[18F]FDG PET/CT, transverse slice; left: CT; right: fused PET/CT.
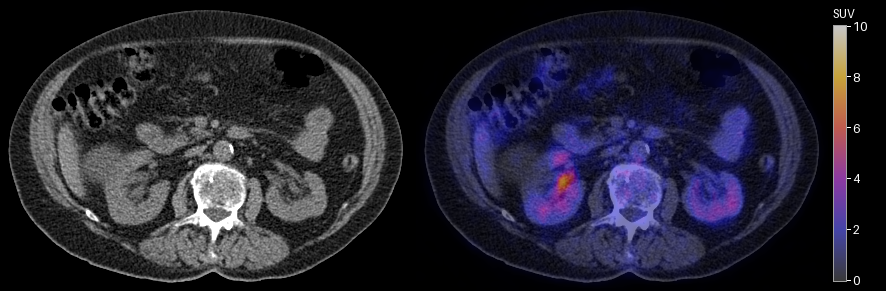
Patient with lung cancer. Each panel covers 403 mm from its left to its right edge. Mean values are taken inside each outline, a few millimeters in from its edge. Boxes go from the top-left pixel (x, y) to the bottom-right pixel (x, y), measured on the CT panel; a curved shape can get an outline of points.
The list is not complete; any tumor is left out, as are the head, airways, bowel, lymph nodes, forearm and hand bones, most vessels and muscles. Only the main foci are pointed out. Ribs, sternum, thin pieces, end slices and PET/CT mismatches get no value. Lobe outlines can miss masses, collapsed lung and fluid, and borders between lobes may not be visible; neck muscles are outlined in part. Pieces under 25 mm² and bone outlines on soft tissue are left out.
Abdomen.
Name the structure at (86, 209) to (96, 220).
Right rib.
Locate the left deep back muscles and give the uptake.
At (219, 231) to (282, 265); SUVmean 0.8.
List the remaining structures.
Vertebra: (177, 164) to (246, 242); SUVmean 2.1
Inferior vena cava: (187, 146) to (204, 156)
Left psoas: (247, 181) to (259, 217)
Liver: (57, 129) to (84, 196)
Right psoas: (173, 181) to (186, 213); SUVmean 0.7
Right deep back muscles: (145, 229) to (207, 264); SUVmean 0.7
Pancreas: (174, 128) to (207, 145)
Right kidney: (105, 149) to (169, 224); SUVmean 2.3
Left kidney: (267, 171) to (326, 220); SUVmean 2.9
Aorta: (213, 140) to (233, 160); SUVmean 1.8
On PET there is increased uptake at (140, 172) to (158, 204) and (141, 155) to (146, 160), in or next to the right kidney (highest among them: peak SUV 7.5 in this picture).